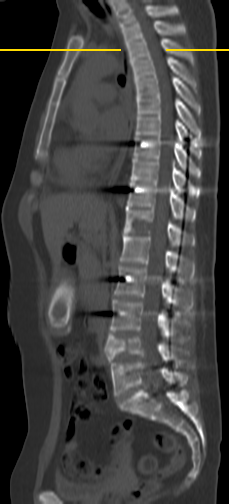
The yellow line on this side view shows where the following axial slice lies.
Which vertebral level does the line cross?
Level: T4.
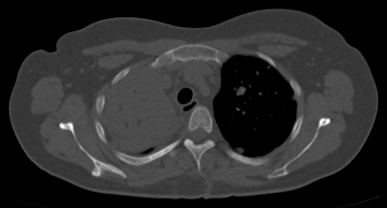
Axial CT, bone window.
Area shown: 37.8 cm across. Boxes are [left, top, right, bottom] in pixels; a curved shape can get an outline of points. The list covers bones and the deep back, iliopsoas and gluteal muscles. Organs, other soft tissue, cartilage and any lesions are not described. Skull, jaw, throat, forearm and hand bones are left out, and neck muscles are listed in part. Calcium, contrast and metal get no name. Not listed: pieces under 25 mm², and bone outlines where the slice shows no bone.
Labeled structures:
T4 vertebra: [188, 106, 212, 132] and outline 208,140 212,140 215,144 201,154 199,167 193,153 185,146 184,142 199,145
Left 2nd rib: [257, 52, 275, 65]
Left 3rd rib: [290, 80, 300, 95]
Left 4th rib: [290, 116, 301, 141]
Left 5th rib: [227, 151, 266, 164]
Right 1st rib: [151, 59, 158, 67]
Right 2nd rib: [113, 70, 129, 82]
Right 3rd rib: [96, 97, 104, 113]
Right 4th rib: [96, 122, 106, 142]
Right 5th rib: outline 182,136 182,139 169,152 141,164 131,164 116,155 123,153 133,157 149,156
Sternum: [169, 44, 219, 61]
Left scapula: outline 322,117 328,118 329,123 319,129 309,147 287,166 285,174 270,177 269,175 274,170 295,157 310,142 316,132 319,119
Right scapula: outline 69,121 73,124 77,140 91,155 120,169 125,176 107,170 93,175 93,164 89,157 80,149 71,132 59,126 61,122
Left deep back muscles: [202, 150, 229, 172]
Right deep back muscles: [165, 150, 193, 170]